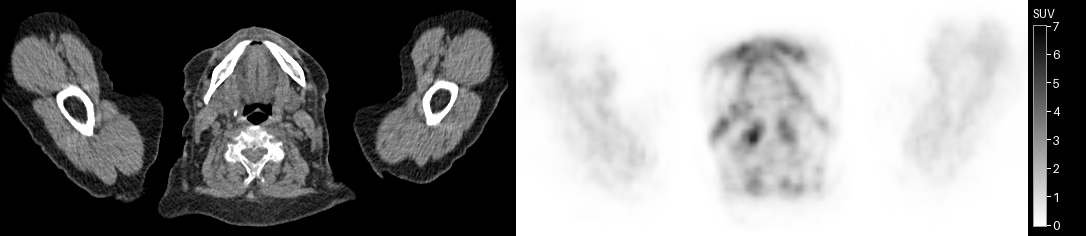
[18F]FDG PET/CT, transverse slice; left: CT; right: PET, darker meaning more uptake.
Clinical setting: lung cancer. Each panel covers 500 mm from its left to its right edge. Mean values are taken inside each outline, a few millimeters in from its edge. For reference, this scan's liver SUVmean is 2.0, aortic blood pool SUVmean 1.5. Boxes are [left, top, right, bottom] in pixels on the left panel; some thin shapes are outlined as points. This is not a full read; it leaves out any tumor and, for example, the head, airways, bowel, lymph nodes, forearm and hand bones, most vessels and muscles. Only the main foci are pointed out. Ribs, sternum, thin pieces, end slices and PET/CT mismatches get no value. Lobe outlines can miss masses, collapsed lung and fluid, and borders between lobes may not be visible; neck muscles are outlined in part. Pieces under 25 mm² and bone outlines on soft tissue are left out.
Level of the middle cervical spine.
| Structure | Location | Uptake |
|---|---|---|
| left humerus | [422, 81, 456, 126] | SUVmean 0.7 |
| right humerus | [57, 86, 94, 136] | SUVmean 1.0 |
| cervical vertebrae (parts of two levels) | [249, 126, 259, 130] and [226, 132, 282, 184] | SUVmean 1.8 |
Focal uptake at the level of the middle of the neck, right of the midline, next to the spine, at [225, 121, 247, 144]: peak SUV 6.0 in this picture. An area of increased uptake lies at the level of the middle of the neck, over 4 cm in front of the spine, near the midline, covering [211, 41, 288, 80]; peak SUV 4.8 in this picture. A focus of increased uptake lies at the level of the middle of the neck, far right of the midline, at [197, 118, 213, 136]; peak SUV 4.3 in this picture. There is a focus of increased uptake at the level of the middle of the neck, left of the midline, next to the spine (peak SUV 3.8 in this picture), at [262, 118, 278, 142]. There is a focus of increased uptake at the level of the middle of the neck, right of the midline, in front of the spine (peak SUV 3.4 in this picture), at [215, 105, 226, 118]. Focal uptake at the level of the middle of the neck, left of the midline, in front of the spine, at [272, 81, 286, 100]: peak SUV 3.2 in this picture. At the edge of a vertebra, degenerative change or muscle can take up FDG; infection, inflammation or a tumor can look the same.